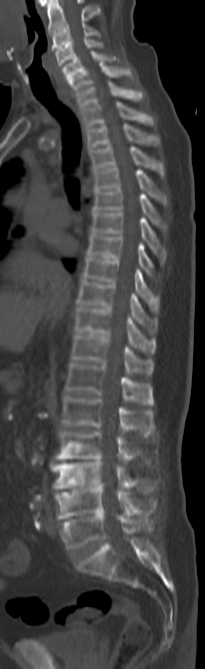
CT, curved sagittal reformat along the spine, bone window.
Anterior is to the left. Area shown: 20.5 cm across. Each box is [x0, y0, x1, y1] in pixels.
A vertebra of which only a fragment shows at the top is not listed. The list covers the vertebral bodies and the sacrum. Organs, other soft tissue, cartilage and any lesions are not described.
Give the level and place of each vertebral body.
C2: [46, 0, 67, 35] (cut by the top edge). The C3 vertebra is at [52, 30, 70, 45]. C4 at [56, 45, 74, 61]. C5 at [63, 61, 81, 75]. The C6 vertebra is at [69, 72, 89, 88]. The C7 vertebra is at [78, 90, 95, 105]. T1 at [84, 108, 102, 125]. T2: [87, 129, 106, 146]. T3 at [90, 150, 113, 167]. T4 at [95, 168, 119, 188]. T5 at [96, 192, 122, 209]. The T6 vertebra is at [93, 213, 122, 233]. T7: [90, 237, 122, 257]. T8 at [84, 261, 117, 281]. T9: [79, 284, 114, 305]. T10 at [76, 309, 111, 332]. The T11 vertebra is at [71, 336, 108, 359]. The T12 vertebra is at [67, 364, 103, 390]. L1: [62, 397, 101, 425]. The L2 vertebra is at [61, 432, 100, 458]. The L3 vertebra is at [58, 462, 100, 488]. L4 at [58, 489, 101, 516]. The L5 vertebra is at [62, 515, 103, 546]. Sacrum and coccyx: [76, 537, 173, 647].